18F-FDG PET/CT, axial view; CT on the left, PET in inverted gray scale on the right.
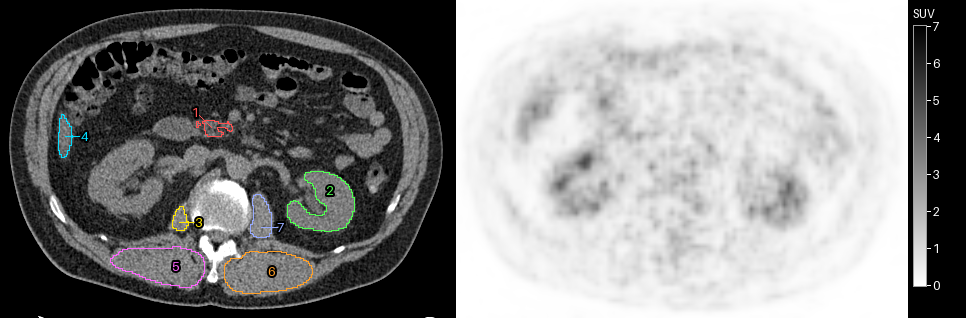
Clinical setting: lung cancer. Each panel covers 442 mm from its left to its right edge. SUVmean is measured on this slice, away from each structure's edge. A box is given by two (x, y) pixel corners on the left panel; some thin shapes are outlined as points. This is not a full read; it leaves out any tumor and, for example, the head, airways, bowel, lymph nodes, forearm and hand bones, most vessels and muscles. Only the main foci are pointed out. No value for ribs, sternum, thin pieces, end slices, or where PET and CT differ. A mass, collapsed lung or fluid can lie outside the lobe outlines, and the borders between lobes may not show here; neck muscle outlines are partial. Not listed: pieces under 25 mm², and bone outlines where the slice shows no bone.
Abdominal level.
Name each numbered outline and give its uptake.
1: pancreas
2: left kidney, SUVmean 2.3
3: right psoas, SUVmean 0.6
4: liver
5: right deep back muscles, SUVmean 0.6
6: left deep back muscles, SUVmean 0.6
7: left psoas, SUVmean 0.7
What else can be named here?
Right kidney: (88, 140)-(161, 214); SUVmean 2.5
Aorta: (225, 155)-(251, 179); SUVmean 1.6
Inferior vena cava: (184, 144)-(209, 167); SUVmean 1.0
Vertebrae (parts of two levels): (210, 181)-(248, 213) and (192, 212)-(208, 228) and (199, 235)-(208, 247) and (229, 240)-(240, 257) and outline (207, 241) (215, 254) (221, 246) (226, 245) (229, 249) (229, 254) (215, 261) (217, 279) (214, 282) (209, 280) (213, 260) (202, 250) (202, 246)
Right rib: (50, 195)-(64, 220)
Left ribs: (387, 195)-(398, 211) and (335, 246)-(345, 251)
On PET there is increased uptake at (123, 156)-(134, 167), in or next to the right kidney (peak SUV 5.0 in this picture).